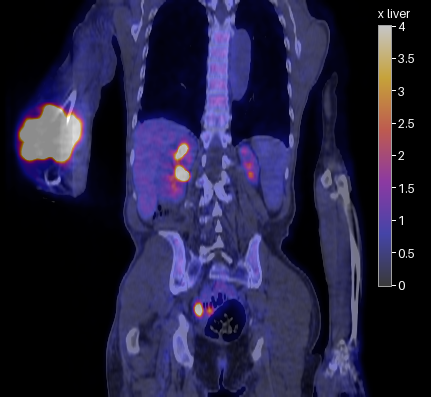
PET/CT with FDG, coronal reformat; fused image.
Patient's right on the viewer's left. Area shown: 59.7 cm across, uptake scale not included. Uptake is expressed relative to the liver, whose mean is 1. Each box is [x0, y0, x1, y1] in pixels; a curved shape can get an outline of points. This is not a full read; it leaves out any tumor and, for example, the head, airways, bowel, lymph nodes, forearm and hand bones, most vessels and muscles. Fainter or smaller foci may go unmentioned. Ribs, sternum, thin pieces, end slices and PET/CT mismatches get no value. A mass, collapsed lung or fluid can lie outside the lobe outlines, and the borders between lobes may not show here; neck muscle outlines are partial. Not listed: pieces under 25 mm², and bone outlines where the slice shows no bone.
The plane lies in the back part of the trunk.
Left kidney [235, 144, 257, 180]: mean uptake 1.4 times the liver's. Right kidney, [156, 141, 185, 202], mean uptake 1.2 times the liver's. Liver [133, 119, 188, 221]: here 1.0 times the whole liver's mean. The left lower lobe is at [231, 3, 288, 146], mean uptake 0.2 times the liver's. The right lower lobe is at [139, 16, 208, 137], mean uptake 0.2 times the liver's. The left upper lobe is at [237, 0, 268, 12]. Right upper lobe [150, 0, 204, 40]: mean uptake 0.2 times the liver's. Spleen, [252, 134, 284, 208], mean uptake 0.7 times the liver's. The aorta is at [230, 28, 251, 102], mean uptake 0.6 times the liver's. Left deep back muscles, [223, 181, 256, 249], mean uptake 0.3 times the liver's. Right deep back muscles at [188, 222, 211, 240]. Left gluteus maximus, [264, 259, 309, 396], mean uptake 0.3 times the liver's. Right gluteus maximus [136, 378, 155, 396] and [121, 300, 132, 327] and [135, 313, 144, 321]: mean uptake 0.3 times the liver's. Left gluteus medius at [260, 244, 271, 271]. The right gluteus medius is at [124, 234, 170, 321], mean uptake 0.4 times the liver's. Right psoas at [192, 166, 196, 177]. The left ilium is at [245, 234, 261, 287], mean uptake 0.9 times the liver's. The left ischium is at [252, 338, 262, 362]. The right ilium is at [158, 231, 186, 293], mean uptake 0.8 times the liver's. Right hip bone, [173, 313, 192, 368], mean uptake 0.6 times the liver's. Sacrum, [210, 259, 249, 287] and [186, 253, 213, 287] and [222, 253, 231, 262], mean uptake 0.8 times the liver's. Right femur at [126, 328, 138, 355]. The left humerus is at [322, 169, 331, 187], mean uptake 0.2 times the liver's. Right humerus at [65, 91, 75, 118]. Left scapula at outline 282,0 287,0 291,9 295,28 295,37 297,38 300,47 299,55 296,55 293,22 290,13 288,12 286,3 282,2. The right scapula is at outline 142,0 144,0 144,2 142,6 143,15 141,27 138,31 138,37 136,40 134,40 132,28 133,25 139,24 142,15. The vertebrae (parts of 14 levels) are at [208, 0, 216, 8] and [225, 0, 232, 8] and [211, 16, 231, 33] and [210, 31, 229, 46] and [208, 47, 227, 62] and [207, 63, 227, 77] and [206, 78, 227, 93] and [205, 91, 228, 112] and [204, 113, 228, 130] and [203, 131, 212, 146] and [218, 131, 227, 146] and [202, 147, 210, 165] and [222, 156, 230, 168] and [214, 172, 229, 199] and [196, 175, 212, 202] and [228, 194, 231, 199] and [198, 197, 203, 205] and [185, 200, 192, 205] and [212, 200, 221, 215] and [199, 216, 203, 221] and [216, 219, 221, 230] and [203, 238, 222, 252], mean uptake 1.0 times the liver's. Right ribs: [199, 0, 207, 5] and [149, 9, 156, 18] and [206, 9, 211, 21] and [145, 28, 150, 37] and [143, 47, 147, 58] and [140, 66, 144, 80] and [137, 88, 142, 102] and [133, 116, 136, 127] and [130, 150, 133, 165]. Left ribs at [234, 0, 238, 2] and [270, 0, 276, 5] and [231, 16, 234, 21] and [279, 16, 285, 27] and [284, 38, 288, 49] and [286, 59, 290, 71] and [287, 84, 291, 96] and [289, 109, 292, 118] and [289, 134, 292, 146] and [228, 138, 230, 143] and [286, 169, 287, 177].
On PET there is increased uptake at [247, 163, 250, 168] and [248, 172, 252, 177], in or next to the left kidney (brightest of these: peak uptake 2.7 times the liver's mean). On PET there is increased uptake at [171, 144, 190, 180] and [173, 184, 174, 187], in or next to the right kidney (brightest of these: peak above 4 times the liver's mean, the top of the scale).
Increased uptake at the level of the lower chest or upper abdomen, 26 cm right of the midline covers [18, 103, 83, 162] (peak above 4 times the liver's mean, the top of the scale).
There is also increased uptake at [193, 303, 203, 315] and [207, 306, 212, 315] (highest among them: peak above 4 times the liver's mean, the top of the scale).